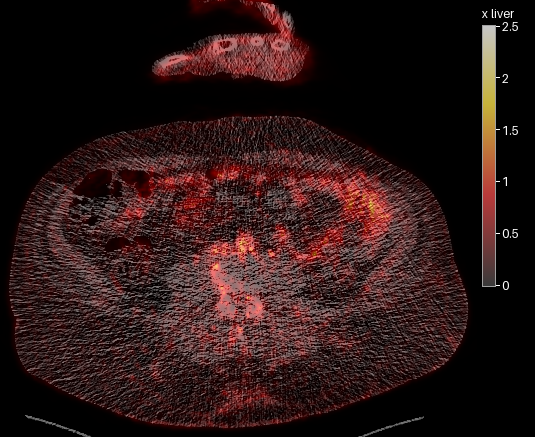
[18F]FDG PET/CT, axial view; PET fused with CT.
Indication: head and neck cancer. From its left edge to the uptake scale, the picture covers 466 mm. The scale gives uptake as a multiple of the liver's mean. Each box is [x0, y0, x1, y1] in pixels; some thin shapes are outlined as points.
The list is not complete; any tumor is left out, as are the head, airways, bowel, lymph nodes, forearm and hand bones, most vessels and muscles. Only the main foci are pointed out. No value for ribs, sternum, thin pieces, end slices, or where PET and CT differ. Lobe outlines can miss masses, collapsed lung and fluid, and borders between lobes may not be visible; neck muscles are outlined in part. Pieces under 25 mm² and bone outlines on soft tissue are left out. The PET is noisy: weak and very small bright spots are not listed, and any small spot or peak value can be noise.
The slice passes through the abdomen.
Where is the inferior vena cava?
At [210, 243, 224, 253].
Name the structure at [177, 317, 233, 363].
Right deep back muscles, mean uptake 0.3 times the liver's.
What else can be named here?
Right psoas: [169, 257, 213, 302]; mean uptake 0.2 times the liver's
Aorta: [234, 234, 253, 252]; mean uptake 1.1 times the liver's
Left psoas: [268, 255, 302, 299]; mean uptake 0.2 times the liver's
Left deep back muscles: [248, 314, 313, 363]; mean uptake 0.3 times the liver's
Vertebrae (parts of two levels): outline 219,264 226,277 239,284 253,285 252,288 228,291 230,299 221,315 217,303 222,293 214,280 and [251, 297, 263, 314] and [224, 304, 234, 317] and [246, 306, 256, 317] and [238, 333, 243, 340]